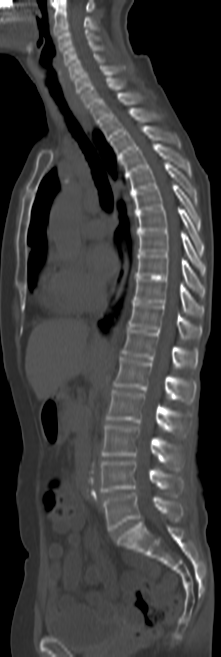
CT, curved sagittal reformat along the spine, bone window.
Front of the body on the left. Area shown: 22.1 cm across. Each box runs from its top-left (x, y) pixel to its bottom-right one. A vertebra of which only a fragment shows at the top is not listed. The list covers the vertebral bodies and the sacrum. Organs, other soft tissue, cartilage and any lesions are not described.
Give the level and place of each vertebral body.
Vertebral bodies, top to bottom:
C2: (53, 0) to (66, 35) (cut by the top edge)
C3: (59, 34) to (70, 47)
C4: (64, 49) to (74, 61)
C5: (69, 63) to (82, 74)
C6: (75, 75) to (89, 89)
C7: (82, 90) to (97, 104)
T1: (91, 103) to (109, 120)
T2: (101, 118) to (121, 135)
T3: (111, 134) to (133, 154)
T4: (122, 150) to (145, 171)
T5: (129, 169) to (154, 190)
T6: (134, 189) to (161, 210)
T7: (139, 210) to (166, 230)
T8: (140, 231) to (167, 251)
T9: (139, 255) to (167, 278)
T10: (135, 279) to (166, 302)
T11: (131, 305) to (163, 329)
T12: (123, 330) to (157, 356)
L1: (114, 360) to (150, 386)
L2: (109, 393) to (144, 420)
L3: (104, 426) to (139, 455)
L4: (101, 462) to (134, 491)
L5: (105, 495) to (139, 527)
Sacrum and coccyx: (115, 519) to (205, 638)